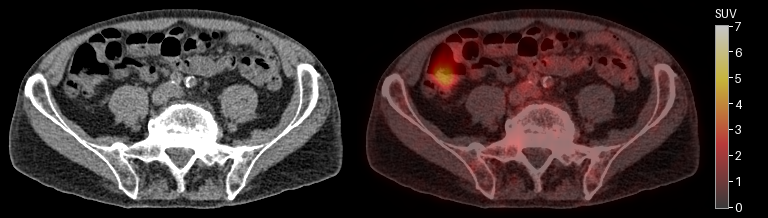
18F-FDG PET/CT, axial view; CT on the left, PET fused with CT on the right.
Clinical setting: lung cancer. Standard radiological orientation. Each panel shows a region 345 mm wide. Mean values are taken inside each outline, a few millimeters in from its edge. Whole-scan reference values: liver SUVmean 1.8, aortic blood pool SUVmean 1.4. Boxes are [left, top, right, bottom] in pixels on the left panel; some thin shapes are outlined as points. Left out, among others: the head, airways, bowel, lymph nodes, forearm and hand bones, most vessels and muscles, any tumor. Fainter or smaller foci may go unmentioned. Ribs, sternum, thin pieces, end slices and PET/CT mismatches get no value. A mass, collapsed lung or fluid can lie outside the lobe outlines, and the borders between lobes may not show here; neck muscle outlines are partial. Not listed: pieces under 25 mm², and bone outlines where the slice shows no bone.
Pelvis.
Outlined structures:
- Left common iliac artery: [184, 76, 197, 88]
- Right common iliac artery: [169, 72, 181, 85]
- Left common iliac vein: [172, 86, 185, 97]
- Right common iliac vein: [152, 84, 171, 105]; SUVmean about 1.2, below the liver
- Left deep back muscles: [189, 172, 221, 199]; SUVmean about 0.6
- Right deep back muscles: [142, 172, 175, 199]; SUVmean about 0.6
- Right gluteus maximus: [102, 184, 114, 191]
- Left gluteus medius: outline 321,95 325,95 328,103 322,126 302,146 262,176 252,177 258,161 306,122; SUVmean about 0.5
- Right gluteus medius: outline 30,107 105,163 114,177 110,180 99,176 45,142 30,122 27,114; SUVmean about 0.6
- Left psoas: [221, 86, 255, 122]; SUVmean about 0.5
- Left iliacus: outline 295,86 298,102 292,119 269,139 247,142 250,133 272,126 279,119; SUVmean about 0.5
- Right psoas: [110, 86, 146, 123]; SUVmean about 0.6
- Right iliacus: [98, 136, 111, 142] and [75, 126, 89, 137]
- Left ilium: outline 299,63 309,64 318,73 315,105 302,122 258,155 243,186 232,199 227,199 227,175 241,146 268,143 289,125 296,114 299,103 296,64; SUVmean about 0.9
- Right ilium: outline 38,72 46,80 55,111 75,132 98,146 109,147 117,143 118,151 138,178 135,199 119,188 115,173 105,160 33,105 25,94 25,84; SUVmean about 0.9
- Sacrum: outline 158,126 212,135 216,143 240,149 235,157 229,157 221,165 218,162 210,165 196,157 182,178 183,182 178,183 165,162 126,157 118,149 118,143 132,146 145,140 150,129; SUVmean about 1.1
- Vertebra: [155, 104, 215, 134]; SUVmean about 0.9
There is also increased uptake at [83, 71, 90, 80] (peak SUV 4.3 in this picture), outside the named organs.